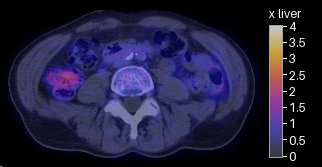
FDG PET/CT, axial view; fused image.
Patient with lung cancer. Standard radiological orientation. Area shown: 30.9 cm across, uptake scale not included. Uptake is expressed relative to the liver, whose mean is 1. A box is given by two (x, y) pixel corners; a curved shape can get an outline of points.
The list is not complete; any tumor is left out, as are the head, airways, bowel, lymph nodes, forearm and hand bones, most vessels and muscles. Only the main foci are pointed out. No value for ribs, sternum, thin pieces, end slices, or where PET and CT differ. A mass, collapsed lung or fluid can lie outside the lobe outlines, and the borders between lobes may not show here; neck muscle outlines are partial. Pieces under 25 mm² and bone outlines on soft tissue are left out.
The slice passes through the abdomen.
Anatomy and uptake:
Left common iliac artery: (138, 54)-(144, 59)
Right common iliac artery: (127, 54)-(131, 58)
IVC: (116, 61)-(122, 64)
Left paraspinal muscles: (140, 110)-(189, 149); about 0.4 x liver
Right paraspinal muscles: (77, 112)-(126, 150); about 0.3 x liver
Left psoas muscle: (155, 70)-(186, 99); about 0.4 x liver
Right psoas muscle: (78, 71)-(108, 101); about 0.3 x liver
Vertebrae (parts of two levels): (111, 66)-(152, 96) and (105, 101)-(112, 111) and (152, 101)-(158, 110) and outline (146, 103) (156, 112) (140, 119) (136, 124) (136, 135) (132, 138) (131, 125) (110, 110) (118, 105) (133, 116); about 0.9 x liver